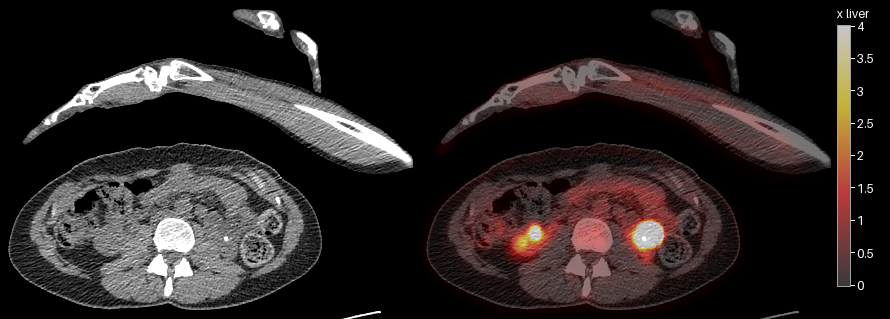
[18F]FDG PET/CT, transverse slice; left: CT; right: fused PET/CT.
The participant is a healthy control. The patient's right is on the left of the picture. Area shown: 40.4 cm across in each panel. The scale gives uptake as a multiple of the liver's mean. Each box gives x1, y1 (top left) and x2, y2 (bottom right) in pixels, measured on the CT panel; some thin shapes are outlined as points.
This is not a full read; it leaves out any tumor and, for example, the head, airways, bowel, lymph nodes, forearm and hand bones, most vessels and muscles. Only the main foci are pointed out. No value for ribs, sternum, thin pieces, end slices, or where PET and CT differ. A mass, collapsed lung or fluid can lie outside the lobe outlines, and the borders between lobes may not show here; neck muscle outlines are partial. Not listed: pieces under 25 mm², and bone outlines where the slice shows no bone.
Abdomen.
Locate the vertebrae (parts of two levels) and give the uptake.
At x1=154 y1=219 x2=193 y2=250 and x1=148 y1=254 x2=161 y2=272 and x1=182 y1=259 x2=192 y2=275 and x1=156 y1=262 x2=165 y2=275 and x1=174 y1=264 x2=184 y2=277 and x1=165 y1=278 x2=172 y2=295; mean uptake 1.0 times the liver's.
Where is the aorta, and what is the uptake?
At x1=174 y1=198 x2=193 y2=215; mean uptake 0.7 times the liver's.
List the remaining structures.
Right deep back muscles: x1=106 y1=268 x2=161 y2=300; mean uptake 0.2 times the liver's
Left deep back muscles: x1=176 y1=271 x2=233 y2=301; mean uptake 0.2 times the liver's
Left psoas: x1=194 y1=225 x2=218 y2=263; mean uptake 0.3 times the liver's
Right kidney: x1=92 y1=232 x2=119 y2=257; mean uptake 2.3 times the liver's
Right psoas: x1=123 y1=225 x2=150 y2=258; mean uptake 0.3 times the liver's
Increased uptake in or close to the right kidney lies at x1=98 y1=225 x2=125 y2=249; peak above 4 times the liver's mean, the top of the scale.
There is increased uptake at x1=213 y1=220 x2=245 y2=251 (peak above 4 times the liver's mean, the top of the scale).